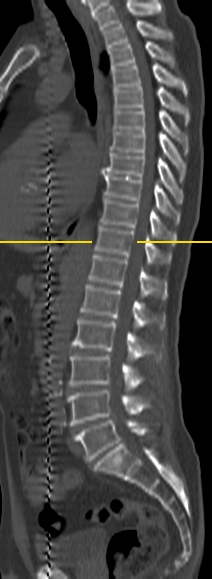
The yellow line on this side view shows where the following axial slice lies.
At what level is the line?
The slice is at T11.
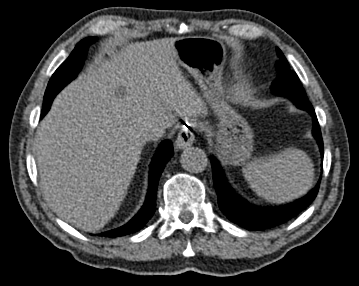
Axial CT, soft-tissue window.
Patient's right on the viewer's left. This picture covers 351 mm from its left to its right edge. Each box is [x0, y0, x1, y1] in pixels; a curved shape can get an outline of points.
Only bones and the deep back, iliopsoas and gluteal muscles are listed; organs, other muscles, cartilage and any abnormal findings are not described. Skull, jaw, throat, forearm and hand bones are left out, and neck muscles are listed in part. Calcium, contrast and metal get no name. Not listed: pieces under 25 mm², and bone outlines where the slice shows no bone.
Anatomy:
Part of T10: [183, 244, 193, 256]
T11 vertebra: [159, 173, 216, 238]
Left deep back muscles: [194, 234, 258, 256]
Right deep back muscles: [125, 235, 184, 257]
Right ribs: [48, 50, 67, 74] and [31, 106, 39, 125] and [26, 155, 34, 182] and [129, 208, 164, 242] and [57, 218, 85, 239]
Left ribs: [288, 55, 307, 82] and [316, 106, 325, 123] and [323, 149, 330, 174] and [207, 203, 247, 236] and [289, 206, 313, 228]